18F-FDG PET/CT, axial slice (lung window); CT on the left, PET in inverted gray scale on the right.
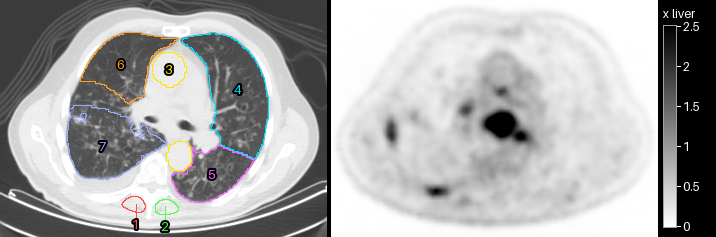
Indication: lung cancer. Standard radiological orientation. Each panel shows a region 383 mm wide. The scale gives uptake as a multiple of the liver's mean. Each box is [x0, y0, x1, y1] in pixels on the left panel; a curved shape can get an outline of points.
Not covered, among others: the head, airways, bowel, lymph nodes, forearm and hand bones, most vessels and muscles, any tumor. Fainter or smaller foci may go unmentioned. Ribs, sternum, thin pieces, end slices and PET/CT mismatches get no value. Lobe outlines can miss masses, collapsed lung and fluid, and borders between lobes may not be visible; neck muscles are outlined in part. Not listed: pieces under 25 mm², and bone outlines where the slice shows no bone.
Chest.
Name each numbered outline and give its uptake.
1: right deep back muscles, mean uptake 0.8 times the liver's
2: left deep back muscles, mean uptake 0.5 times the liver's
3: aorta, mean uptake 0.7 times the liver's
4: left upper lobe, mean uptake 0.3 times the liver's
5: left lower lobe, mean uptake 0.5 times the liver's
6: right upper lobe, mean uptake 0.2 times the liver's
7: right lower lobe, mean uptake 0.4 times the liver's
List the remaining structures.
Right middle lobe: [70, 81, 128, 116]
Pulmonary artery: outline 194,74 204,84 204,127 215,137 215,143 208,148 183,101 168,103 150,113 138,113 139,107 147,102 177,95; mean uptake 0.8 times the liver's
Left scapula: outline 286,144 293,145 293,149 288,155 279,158 259,183 245,193 238,195 242,189 254,185 260,179 273,165
Right scapula: outline 33,126 36,126 41,131 45,142 50,148 50,155 56,167 72,184 66,182 55,170 46,146 33,138 31,133
Sternum: [162, 26, 189, 36]
Vertebrae (parts of two levels): [138, 155, 166, 184] and [136, 187, 146, 193] and outline 136,191 150,195 166,192 167,195 159,197 151,205 149,217 147,217 147,203 143,196; mean uptake 0.9 times the liver's
Right ribs: [78, 49, 94, 76] and [62, 96, 68, 116] and [57, 126, 64, 148] and [63, 158, 74, 176] and outline 136,179 136,185 126,195 117,200 99,201 92,198 93,195 105,195 125,189
Left ribs: [258, 60, 271, 93] and [265, 119, 272, 146] and [249, 159, 262, 176] and [211, 189, 237, 205]
An area of increased uptake lies in the chest, left of the midline, next to the pulmonary artery and the right lower lobe, covering [150, 109, 199, 142]; peak above 2.5 times the liver's mean, the top of the scale. There is a focus of increased uptake in the chest, right of the midline, next to a right rib (peak above 2.5 times the liver's mean, the top of the scale), at [96, 187, 116, 194]. Focal uptake in the chest, left of the midline, next to the pulmonary artery and the aorta, at [164, 90, 175, 93]: peak uptake 2.0 times the liver's mean. Focal uptake in the chest, right of the midline, next to a right rib and the right lower lobe, at [55, 121, 64, 139]: peak uptake 1.9 times the liver's mean. A focus of increased uptake lies in the chest, right of the midline, next to the right middle lobe and the pulmonary artery, at [129, 104, 137, 115]; peak uptake 1.8 times the liver's mean.